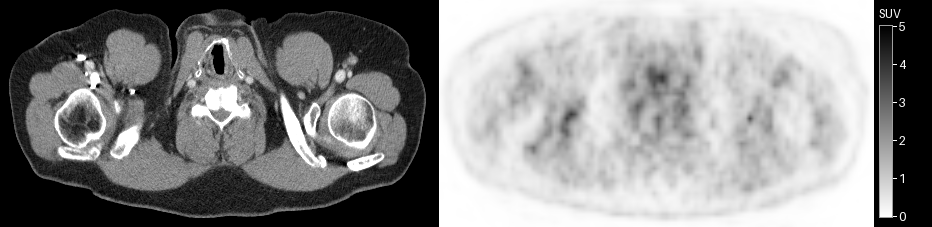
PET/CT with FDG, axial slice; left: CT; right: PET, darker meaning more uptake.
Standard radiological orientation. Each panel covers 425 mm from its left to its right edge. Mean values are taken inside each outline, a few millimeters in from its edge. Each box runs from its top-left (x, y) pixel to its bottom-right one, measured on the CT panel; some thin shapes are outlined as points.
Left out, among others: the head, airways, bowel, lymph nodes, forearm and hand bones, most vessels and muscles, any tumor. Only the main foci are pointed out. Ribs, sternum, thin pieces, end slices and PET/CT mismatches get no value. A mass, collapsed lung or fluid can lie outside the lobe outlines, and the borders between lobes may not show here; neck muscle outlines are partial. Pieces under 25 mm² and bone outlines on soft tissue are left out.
The slice passes through the middle of the neck.
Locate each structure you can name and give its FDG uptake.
Left clavicle outline (281, 96) (314, 154) (307, 160) (290, 139): SUVmean about 1.4. Right clavicle, (111, 123) to (141, 157), SUVmean about 1.9. Left humerus, (328, 94) to (376, 149), SUVmean about 0.6. Right humerus, (54, 88) to (105, 149), SUVmean about 0.8. Left scapula, outline (314, 105) (319, 111) (315, 131) (320, 137) (329, 134) (336, 144) (316, 139) (310, 145) (307, 141) (304, 135) (304, 119) and (348, 154) to (382, 170), SUVmean about 1.1. The right scapula is at (59, 141) to (101, 159) and (115, 103) to (120, 111), SUVmean about 1.1. The cervical vertebrae (parts of two levels) are at (210, 87) to (233, 103) and outline (234, 87) (236, 105) (247, 104) (249, 115) (233, 115) (220, 128) (209, 115) (194, 114) (193, 107) (198, 104) (206, 107) (216, 121) (226, 121) (233, 110) (221, 105) (210, 108) (205, 95) (210, 92) (217, 104) (223, 104).